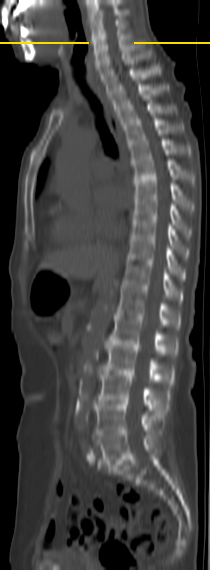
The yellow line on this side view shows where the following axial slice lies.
The line runs through the body of C5.
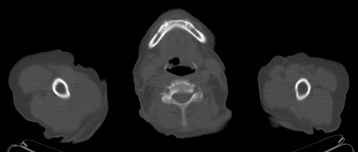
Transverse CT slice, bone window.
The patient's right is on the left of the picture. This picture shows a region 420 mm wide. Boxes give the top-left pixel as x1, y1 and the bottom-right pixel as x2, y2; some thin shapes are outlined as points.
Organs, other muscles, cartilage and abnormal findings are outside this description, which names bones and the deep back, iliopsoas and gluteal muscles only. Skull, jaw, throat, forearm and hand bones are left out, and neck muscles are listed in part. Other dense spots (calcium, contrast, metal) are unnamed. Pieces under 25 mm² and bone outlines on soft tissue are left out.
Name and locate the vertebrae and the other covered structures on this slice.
C5 vertebra: x1=160 y1=81 x2=201 y2=96. Part of C6: x1=190 y1=91 x2=202 y2=100 and x1=182 y1=116 x2=186 y2=125. Left humerus at x1=295 y1=76 x2=310 y2=100. The right humerus is at x1=51 y1=77 x2=69 y2=98. Left deep back muscles (part) at x1=191 y1=112 x2=202 y2=122.